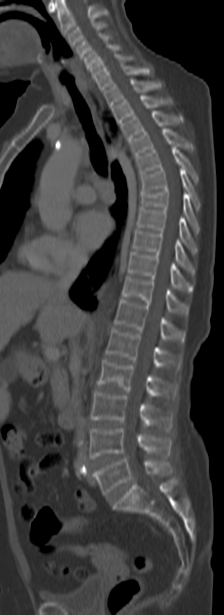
CT, side view through the middle of the spine, bone window.
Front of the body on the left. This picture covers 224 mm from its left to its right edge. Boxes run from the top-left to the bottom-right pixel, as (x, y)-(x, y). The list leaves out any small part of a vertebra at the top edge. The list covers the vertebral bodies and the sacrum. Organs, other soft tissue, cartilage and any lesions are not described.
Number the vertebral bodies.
Vertebral bodies, top to bottom:
C2: (54, 0)-(75, 35) (only partly shown)
C3: (68, 31)-(81, 42)
C4: (76, 43)-(88, 54)
C5: (89, 54)-(97, 62)
C6: (92, 63)-(103, 74)
C7: (97, 75)-(111, 88)
T1: (106, 89)-(120, 102)
T2: (112, 104)-(131, 121)
T3: (123, 120)-(141, 136)
T4: (131, 136)-(151, 151)
T5: (137, 153)-(158, 171)
T6: (142, 172)-(166, 190)
T7: (142, 192)-(167, 206)
T8: (138, 210)-(164, 230)
T9: (134, 233)-(161, 251)
T10: (129, 255)-(156, 275)
T11: (123, 279)-(153, 299)
T12: (115, 300)-(147, 327)
L1: (107, 331)-(139, 356)
L2: (101, 363)-(131, 388)
L3: (92, 393)-(125, 419)
L4: (90, 429)-(122, 455)
L5: (96, 460)-(130, 491)
Sacrum and coccyx: (112, 480)-(195, 605)